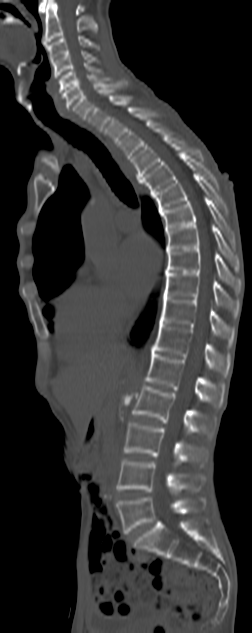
Sagittal CT following the curve of the spine, bone window.
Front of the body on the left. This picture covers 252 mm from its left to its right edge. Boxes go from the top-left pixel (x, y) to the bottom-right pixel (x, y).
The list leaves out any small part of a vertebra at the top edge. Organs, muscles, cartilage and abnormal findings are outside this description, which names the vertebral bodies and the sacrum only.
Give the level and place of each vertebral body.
The vertebral bodies shown are:
C2: (43, 0) to (62, 44) (cut by the top edge)
C3: (50, 41) to (66, 56)
C4: (54, 56) to (71, 73)
C5: (60, 74) to (75, 87)
C6: (63, 85) to (80, 102)
C7: (74, 100) to (91, 115)
T1: (91, 110) to (106, 127)
T2: (107, 121) to (123, 138)
T3: (121, 134) to (140, 153)
T4: (133, 149) to (156, 172)
T5: (144, 165) to (172, 189)
T6: (154, 184) to (184, 207)
T7: (162, 206) to (194, 227)
T8: (168, 225) to (198, 248)
T9: (168, 249) to (199, 272)
T10: (165, 273) to (198, 296)
T11: (160, 300) to (195, 323)
T12: (154, 327) to (191, 353)
L1: (147, 354) to (183, 386)
L2: (135, 387) to (173, 419)
L3: (124, 423) to (162, 453)
L4: (118, 461) to (153, 489)
L5: (118, 498) to (153, 530)
Sacrum and coccyx: (134, 519) to (229, 623)